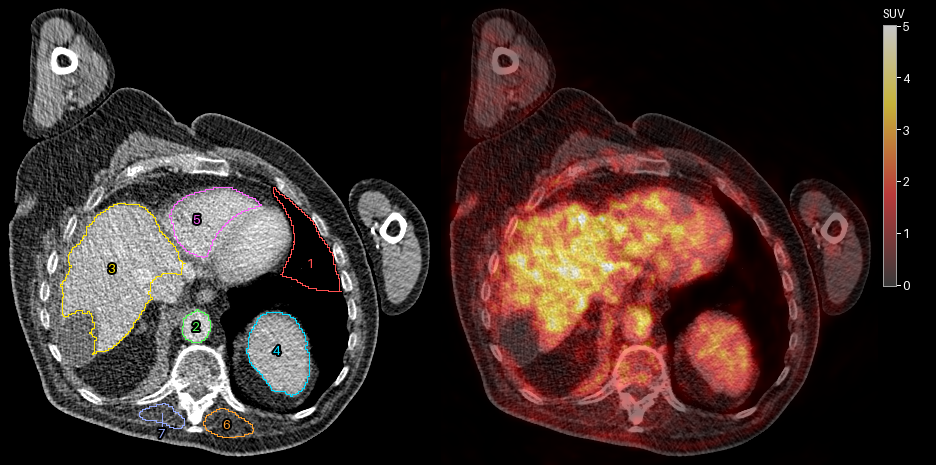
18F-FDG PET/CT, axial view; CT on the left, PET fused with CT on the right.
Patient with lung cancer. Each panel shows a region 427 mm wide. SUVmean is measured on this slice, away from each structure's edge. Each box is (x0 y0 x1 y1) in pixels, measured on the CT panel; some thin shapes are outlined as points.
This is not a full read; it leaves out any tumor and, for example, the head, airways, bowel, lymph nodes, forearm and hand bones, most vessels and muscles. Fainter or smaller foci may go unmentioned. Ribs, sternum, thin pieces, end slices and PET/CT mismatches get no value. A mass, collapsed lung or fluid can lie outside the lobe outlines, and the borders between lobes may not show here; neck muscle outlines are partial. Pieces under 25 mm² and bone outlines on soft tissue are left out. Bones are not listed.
Lower chest and upper abdomen.
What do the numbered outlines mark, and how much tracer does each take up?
1: left upper lobe, SUVmean 0.2
2: aorta, SUVmean 2.6
3: liver, SUVmean 3.1
4: spleen, SUVmean 2.0
5: right ventricle, SUVmean 2.4
6: left deep back muscles, SUVmean 0.6
7: right deep back muscles, SUVmean 0.8
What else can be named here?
Right adrenal gland: (136 320 147 331)
Left lower lobe: outline 280,275 308,289 341,292 347,308 347,345 342,352 341,370 315,402 305,408 302,408 303,404 316,391 322,377 322,364 306,321 287,303 279,302 239,328 228,342 220,320 231,308 228,294 231,287 252,286 260,281 276,280; SUVmean 0.2
Myocardium: outline 260,206 275,207 287,217 292,229 289,248 272,270 255,279 244,282 223,280 208,259 213,241 234,217; SUVmean 2.1
Right atrium: (166 217 173 234)
Left ventricle: (226 215 282 268); SUVmean 2.0
Inferior vena cava: (149 264 193 302); SUVmean 2.4